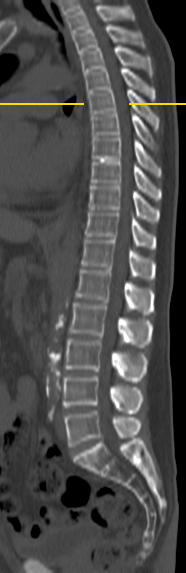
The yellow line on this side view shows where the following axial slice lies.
The line runs through the body of T6.
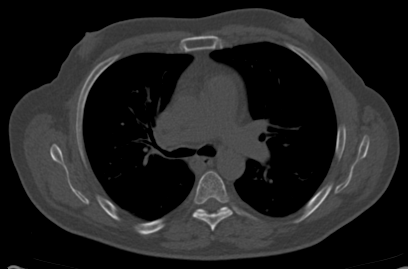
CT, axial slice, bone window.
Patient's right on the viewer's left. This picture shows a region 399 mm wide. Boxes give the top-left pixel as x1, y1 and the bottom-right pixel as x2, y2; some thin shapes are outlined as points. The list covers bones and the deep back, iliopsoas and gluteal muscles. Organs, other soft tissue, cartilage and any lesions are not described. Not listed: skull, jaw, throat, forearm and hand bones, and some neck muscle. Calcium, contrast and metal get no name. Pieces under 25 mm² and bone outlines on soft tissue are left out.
T6 vertebra at x1=194 y1=171 x2=227 y2=204 and x1=192 y1=209 x2=231 y2=228. Left 4th rib: x1=288 y1=44 x2=327 y2=79. Left 5th rib at x1=335 y1=126 x2=345 y2=160. The left 6th rib is at outline 326,186 330,186 330,190 321,204 304,219 294,222 305,213 309,201. Left 7th rib: x1=230 y1=202 x2=256 y2=220. The right 4th rib is at outline 115,55 113,62 97,75 83,103 80,140 84,165 75,128 78,98 84,83 98,64. Right 5th rib at x1=98 y1=197 x2=119 y2=220. Right 6th rib at x1=137 y1=218 x2=164 y2=233. Sternum at x1=181 y1=35 x2=219 y2=50. The left scapula is at outline 364,136 367,136 369,140 365,156 354,166 349,182 339,191 335,191 336,186 347,178. Right scapula: outline 54,144 62,153 71,185 88,202 82,201 73,192 64,168 51,157 50,148. Left deep back muscles: x1=218 y1=218 x2=260 y2=239. Right deep back muscles: x1=169 y1=220 x2=207 y2=240.